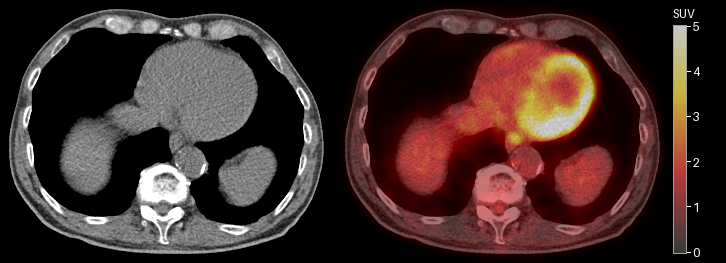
[18F]FDG PET/CT, axial view; CT on the left, PET fused with CT on the right.
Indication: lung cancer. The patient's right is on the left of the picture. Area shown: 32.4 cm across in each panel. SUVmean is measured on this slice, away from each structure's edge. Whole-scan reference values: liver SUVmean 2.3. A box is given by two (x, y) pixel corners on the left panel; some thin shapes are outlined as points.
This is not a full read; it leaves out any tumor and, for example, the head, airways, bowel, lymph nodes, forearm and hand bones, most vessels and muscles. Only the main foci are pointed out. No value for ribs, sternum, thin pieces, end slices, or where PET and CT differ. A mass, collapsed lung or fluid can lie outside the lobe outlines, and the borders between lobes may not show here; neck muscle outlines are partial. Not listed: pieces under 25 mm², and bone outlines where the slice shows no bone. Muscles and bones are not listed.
Lower chest and upper abdomen.
The liver is at (66, 133)-(105, 186) and (115, 107)-(123, 120). The left lower lobe is at (191, 84)-(302, 223), SUVmean 0.4, well below the liver. The right lower lobe is at (29, 53)-(170, 215), SUVmean 0.3, well below the liver. The right middle lobe is at (55, 29)-(170, 78), SUVmean 0.2, well below the liver. Left upper lobe outline (235, 36) (251, 39) (288, 83) (272, 86) (260, 97) (260, 81) (254, 67) (239, 51) (224, 43): SUVmean 0.4, well below the liver. The spleen is at (223, 150)-(271, 202), SUVmean 1.6, below the liver. The myocardium is at outline (231, 56) (243, 59) (256, 72) (260, 87) (256, 109) (250, 120) (233, 134) (214, 140) (194, 137) (181, 120) (183, 104) (201, 78) (215, 64), SUVmean 3.4, above the liver. Right atrium, (141, 78)-(173, 117), SUVmean 2.0, similar to the liver. The left ventricle is at (195, 64)-(253, 129), SUVmean 3.0, above the liver. Right ventricle, (147, 42)-(230, 106), SUVmean 1.9, below the liver. Aorta, (175, 146)-(205, 178), SUVmean 1.4, below the liver. The inferior vena cava is at (120, 106)-(157, 131), SUVmean 1.9, below the liver.